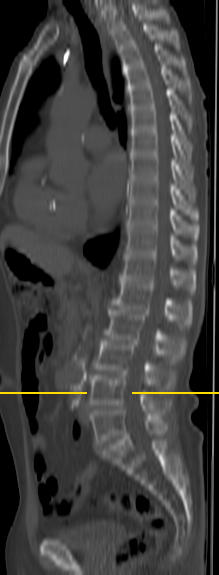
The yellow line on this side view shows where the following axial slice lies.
The line crosses the L4 vertebral body.
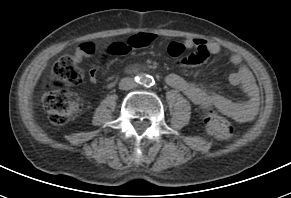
Axial CT, soft-tissue window.
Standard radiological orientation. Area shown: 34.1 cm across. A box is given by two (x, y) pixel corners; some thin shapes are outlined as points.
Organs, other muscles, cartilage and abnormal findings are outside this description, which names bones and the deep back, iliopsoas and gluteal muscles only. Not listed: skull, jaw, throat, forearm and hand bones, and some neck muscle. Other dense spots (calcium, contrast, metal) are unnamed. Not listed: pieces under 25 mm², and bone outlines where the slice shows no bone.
Part of L3 at (147, 134)-(152, 138). The L4 vertebra is at (105, 92)-(176, 144). The left deep back muscles are at (144, 138)-(188, 170). The right deep back muscles are at (85, 133)-(132, 168). Left psoas at (166, 91)-(189, 128). Right psoas: (93, 95)-(116, 124).